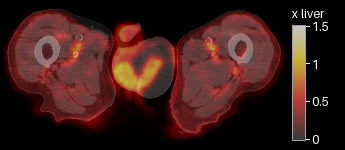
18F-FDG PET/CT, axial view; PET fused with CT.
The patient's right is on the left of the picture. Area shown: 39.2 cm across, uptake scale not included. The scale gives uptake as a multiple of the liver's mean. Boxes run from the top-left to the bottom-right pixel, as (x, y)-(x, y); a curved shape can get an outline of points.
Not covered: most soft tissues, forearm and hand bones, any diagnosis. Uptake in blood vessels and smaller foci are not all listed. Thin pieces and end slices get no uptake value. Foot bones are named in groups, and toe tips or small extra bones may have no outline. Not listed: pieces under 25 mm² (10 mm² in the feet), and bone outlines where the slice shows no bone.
Thigh level.
Outlined structures:
- Left femur: (228, 33)-(252, 63); mean uptake 0.2 times the liver's
- Right femur: (34, 35)-(59, 67); mean uptake 0.1 times the liver's